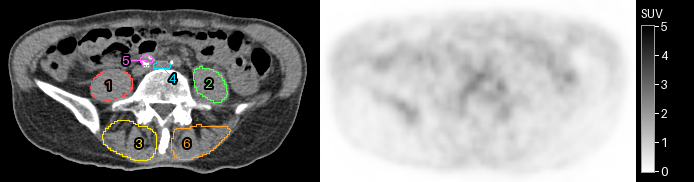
FDG PET/CT, transverse slice; CT on the left, PET in inverted gray scale on the right.
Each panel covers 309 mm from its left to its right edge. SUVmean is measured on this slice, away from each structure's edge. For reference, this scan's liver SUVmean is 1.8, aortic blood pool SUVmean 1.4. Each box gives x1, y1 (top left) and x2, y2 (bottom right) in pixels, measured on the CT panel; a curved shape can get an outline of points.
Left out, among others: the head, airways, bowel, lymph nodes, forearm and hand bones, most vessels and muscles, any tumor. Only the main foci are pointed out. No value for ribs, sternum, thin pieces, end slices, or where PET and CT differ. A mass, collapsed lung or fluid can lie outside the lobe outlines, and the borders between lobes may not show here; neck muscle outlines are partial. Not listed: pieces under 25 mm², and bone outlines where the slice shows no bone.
Level of the iliac crests.
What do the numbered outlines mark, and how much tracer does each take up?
1: right psoas, SUVmean 0.9
2: left psoas, SUVmean 0.8
3: right deep back muscles, SUVmean 0.7
4: left common iliac vein
5: right common iliac artery
6: left deep back muscles, SUVmean 0.7
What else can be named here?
Left common iliac artery: x1=170 y1=57 x2=181 y2=67
Right common iliac vein: x1=133 y1=66 x2=144 y2=76
Left ilium: x1=236 y1=101 x2=253 y2=114
Right ilium: outline 36,80 89,100 98,117 98,130 91,131 77,119 72,108 45,93; SUVmean 1.4
Vertebrae (parts of two levels): x1=113 y1=69 x2=210 y2=123 and x1=145 y1=115 x2=152 y2=122 and x1=174 y1=115 x2=182 y2=122 and x1=159 y1=129 x2=169 y2=151; SUVmean 1.7